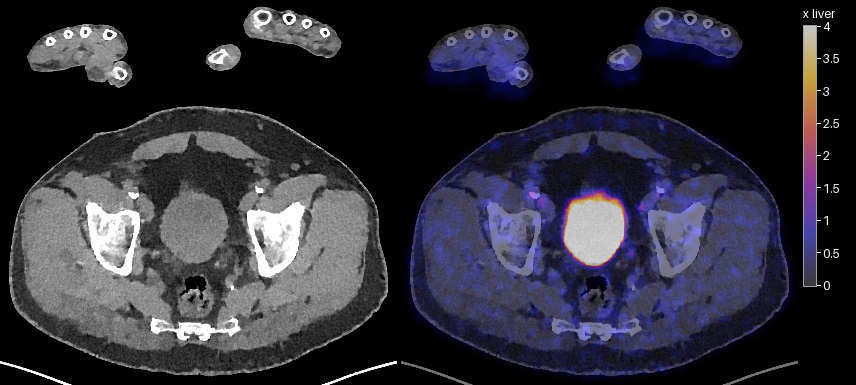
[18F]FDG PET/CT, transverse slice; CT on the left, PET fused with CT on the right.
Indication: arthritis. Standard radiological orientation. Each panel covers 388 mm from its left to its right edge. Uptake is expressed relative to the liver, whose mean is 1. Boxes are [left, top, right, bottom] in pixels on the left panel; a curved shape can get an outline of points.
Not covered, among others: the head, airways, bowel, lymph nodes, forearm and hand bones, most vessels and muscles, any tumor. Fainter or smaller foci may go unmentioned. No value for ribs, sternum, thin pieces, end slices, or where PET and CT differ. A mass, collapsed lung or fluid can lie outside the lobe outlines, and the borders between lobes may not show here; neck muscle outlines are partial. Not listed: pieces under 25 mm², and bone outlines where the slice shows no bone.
Pelvis.
Outlined structures:
Urinary bladder: [161, 190, 227, 259]; peak over 4 x liver, where the scale ends
Left external iliac or femoral artery: [255, 179, 269, 192]
Right external iliac or femoral artery: [124, 181, 138, 198]
Left external iliac or femoral vein: [239, 191, 257, 212]
Right external iliac vein: [138, 193, 152, 221]
Left gluteus maximus: outline 347,284 352,284 351,295 334,311 283,337 257,346 241,347 235,343 242,328; mean uptake 0.3 times the liver's
Right gluteus maximus: outline 32,275 43,279 67,298 140,319 148,325 152,343 138,347 101,337 48,311 33,294; mean uptake 0.3 times the liver's
Left gluteus medius: [273, 202, 363, 303]; mean uptake 0.3 times the liver's
Right gluteus medius: [22, 205, 83, 295]; mean uptake 0.4 times the liver's
Left gluteus minimus: outline 316,202 326,204 321,218 320,240 311,260 293,272 290,268 306,238; mean uptake 0.2 times the liver's
Right gluteus minimus: [59, 204, 101, 270]; mean uptake 0.2 times the liver's
Left iliopsoas: [259, 176, 317, 210]; mean uptake 0.4 times the liver's
Right iliopsoas: [75, 178, 131, 212]; mean uptake 0.4 times the liver's
Left ilium and acetabulum: [246, 203, 302, 277]; mean uptake 0.3 times the liver's
Right ilium and acetabulum: [87, 203, 139, 275]; mean uptake 0.4 times the liver's
Sacrum: [151, 319, 239, 340]; mean uptake 0.5 times the liver's